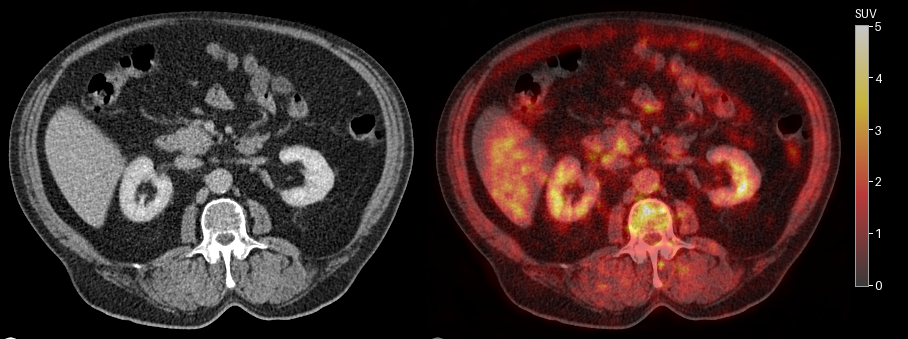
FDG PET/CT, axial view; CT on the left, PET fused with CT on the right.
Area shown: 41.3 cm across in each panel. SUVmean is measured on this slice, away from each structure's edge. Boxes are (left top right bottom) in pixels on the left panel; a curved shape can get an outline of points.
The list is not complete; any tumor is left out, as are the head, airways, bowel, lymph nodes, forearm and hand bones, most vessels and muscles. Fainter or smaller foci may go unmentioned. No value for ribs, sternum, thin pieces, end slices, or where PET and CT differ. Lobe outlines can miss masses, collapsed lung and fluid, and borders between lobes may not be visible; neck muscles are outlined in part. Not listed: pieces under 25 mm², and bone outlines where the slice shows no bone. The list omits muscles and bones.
Abdomen.
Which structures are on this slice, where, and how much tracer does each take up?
[{"structure": "left kidney", "location": "(279 146 333 205)", "uptake": "SUVmean 2.4"}, {"structure": "right kidney", "location": "(119 157 172 221)", "uptake": "SUVmean 2.6"}, {"structure": "liver", "location": "(45 106 124 227)", "uptake": "SUVmean 1.9"}, {"structure": "pancreas", "location": "(176 122 212 154)", "uptake": "SUVmean 1.9"}, {"structure": "aorta", "location": "(207 168 232 193)", "uptake": "SUVmean 1.9"}, {"structure": "inferior vena cava", "location": "(176 155 201 168)", "uptake": "SUVmean 1.6"}]
Increased uptake in or close to the left kidney lies at (311 181 319 193); peak above SUV 5, the top of the scale.